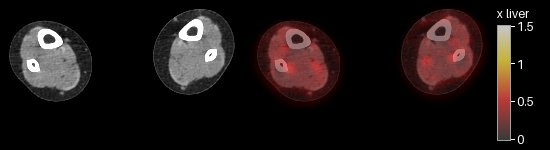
[18F]FDG PET/CT, axial slice; left: CT; right: fused PET/CT.
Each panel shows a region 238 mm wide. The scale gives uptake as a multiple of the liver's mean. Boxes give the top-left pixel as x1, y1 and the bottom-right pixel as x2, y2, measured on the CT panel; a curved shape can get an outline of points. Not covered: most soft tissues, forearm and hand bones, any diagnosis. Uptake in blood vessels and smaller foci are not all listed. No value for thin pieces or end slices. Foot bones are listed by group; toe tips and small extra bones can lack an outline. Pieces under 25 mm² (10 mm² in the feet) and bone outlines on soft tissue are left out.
The slice passes through the lower legs.
Left fibula: x1=205 y1=48 x2=216 y2=61. The right fibula is at x1=27 y1=59 x2=39 y2=72. The left tibia is at x1=179 y1=19 x2=203 y2=41, mean uptake 0.1 times the liver's. The right tibia is at x1=37 y1=28 x2=62 y2=49, mean uptake 0.1 times the liver's.